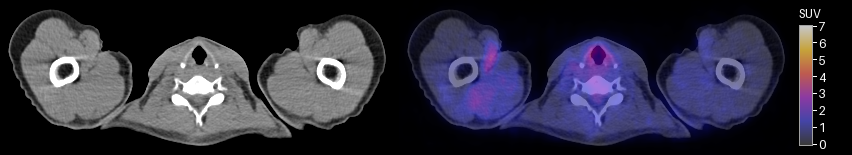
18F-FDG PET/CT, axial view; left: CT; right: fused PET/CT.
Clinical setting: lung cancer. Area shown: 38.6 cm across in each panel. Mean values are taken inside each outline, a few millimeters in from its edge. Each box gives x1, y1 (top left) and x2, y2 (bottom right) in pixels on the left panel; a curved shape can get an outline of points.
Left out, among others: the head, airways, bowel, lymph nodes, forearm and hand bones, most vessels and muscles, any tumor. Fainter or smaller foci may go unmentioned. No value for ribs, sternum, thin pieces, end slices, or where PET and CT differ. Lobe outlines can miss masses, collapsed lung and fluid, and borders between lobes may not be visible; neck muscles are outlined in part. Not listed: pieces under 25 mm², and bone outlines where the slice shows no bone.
The slice passes through the lower neck.
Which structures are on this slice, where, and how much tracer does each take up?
The left deep back muscles (part) are at x1=205 y1=109 x2=226 y2=128, SUVmean 0.9. Right deep back muscles (part) x1=170 y1=112 x2=191 y2=128: SUVmean 1.2. The left humerus is at x1=317 y1=58 x2=345 y2=89, SUVmean 0.5. Right humerus x1=49 y1=56 x2=78 y2=87: SUVmean 0.6. Cervical vertebrae (parts of two levels), x1=173 y1=77 x2=224 y2=93 and x1=172 y1=94 x2=183 y2=100 and x1=210 y1=94 x2=223 y2=99 and x1=193 y1=98 x2=223 y2=124 and x1=173 y1=100 x2=191 y2=110, SUVmean 2.0.
A focus of increased uptake lies in the lower neck, near the midline, in front of the spine, at x1=188 y1=47 x2=198 y2=64; peak SUV 3.2 in this picture. There is a focus of increased uptake in the right arm or shoulder (peak SUV 3.1 in this picture), at x1=87 y1=51 x2=96 y2=68. There is a focus of increased uptake in the lower neck, near the midline, in front of the spine (peak SUV 2.9 in this picture), at x1=202 y1=48 x2=210 y2=60.